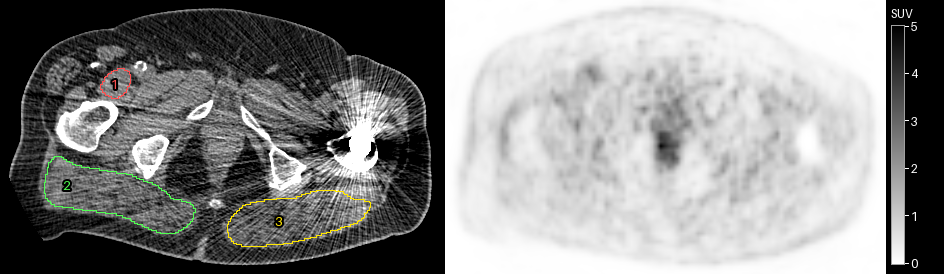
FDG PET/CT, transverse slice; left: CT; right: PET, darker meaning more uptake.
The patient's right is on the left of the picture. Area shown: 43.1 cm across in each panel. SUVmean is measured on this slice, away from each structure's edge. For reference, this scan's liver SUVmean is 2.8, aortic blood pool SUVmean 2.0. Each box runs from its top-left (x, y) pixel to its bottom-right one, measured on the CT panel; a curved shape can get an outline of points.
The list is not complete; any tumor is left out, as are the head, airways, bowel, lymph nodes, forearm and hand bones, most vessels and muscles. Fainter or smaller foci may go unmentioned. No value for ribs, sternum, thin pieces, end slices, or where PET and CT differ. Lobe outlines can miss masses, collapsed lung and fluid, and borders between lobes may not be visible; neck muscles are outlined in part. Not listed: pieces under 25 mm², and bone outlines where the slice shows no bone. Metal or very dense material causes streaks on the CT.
Pelvic level.
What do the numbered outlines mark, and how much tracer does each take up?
1: right iliopsoas, SUVmean 1.0
2: right gluteus maximus, SUVmean 0.8
3: left gluteus maximus, SUVmean 0.7
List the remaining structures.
Right femoral artery: (136, 62) to (144, 69)
Left inferior pubic (ischiopubic) ramus and ischium: outline (241, 105) (279, 150) (304, 165) (298, 183) (281, 192) (270, 186) (271, 162) (267, 145) (245, 123) (239, 109); SUVmean 1.1
Right ischium: (133, 134) to (169, 178); SUVmean 1.3
Right inferior pubic (ischiopubic) ramus: (187, 101) to (212, 123)
Coccyx or lowest sacrum: (210, 201) to (218, 206)
Left femur: (334, 126) to (377, 173); SUVmean 0.4
Right femur: (56, 100) to (117, 151); SUVmean 0.7
Further areas of uptake in the abdomen or pelvis: (214, 143) to (220, 148); peak SUV 4.8 in this picture.